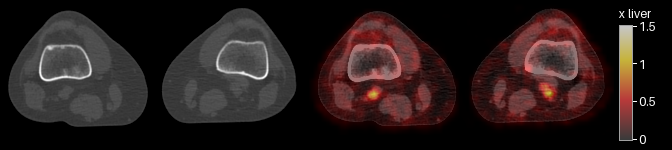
PET/CT with FDG, axial slice (bone window); left: CT; right: fused PET/CT.
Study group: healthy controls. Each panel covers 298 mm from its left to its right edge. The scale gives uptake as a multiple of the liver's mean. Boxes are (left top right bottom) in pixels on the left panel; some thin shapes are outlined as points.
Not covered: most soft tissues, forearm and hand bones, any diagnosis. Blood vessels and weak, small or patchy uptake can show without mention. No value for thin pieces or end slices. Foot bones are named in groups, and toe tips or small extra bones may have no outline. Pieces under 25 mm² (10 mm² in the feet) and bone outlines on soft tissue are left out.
Level of the knees.
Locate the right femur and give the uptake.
At (38 44 92 81); mean uptake 0.1 times the liver's.
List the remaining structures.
Left femur: (215 40 268 79); mean uptake 0.1 times the liver's